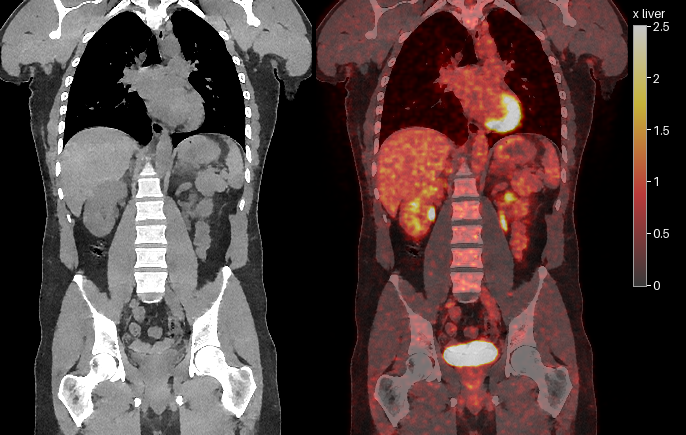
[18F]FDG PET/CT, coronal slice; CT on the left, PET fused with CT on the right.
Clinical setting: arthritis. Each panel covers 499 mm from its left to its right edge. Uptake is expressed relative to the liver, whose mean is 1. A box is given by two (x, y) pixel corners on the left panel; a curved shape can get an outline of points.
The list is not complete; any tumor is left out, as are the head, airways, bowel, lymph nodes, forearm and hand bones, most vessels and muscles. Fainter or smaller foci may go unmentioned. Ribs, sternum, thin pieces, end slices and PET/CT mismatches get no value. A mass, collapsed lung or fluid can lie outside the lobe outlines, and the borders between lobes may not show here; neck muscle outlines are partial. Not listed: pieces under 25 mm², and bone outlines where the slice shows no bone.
The plane lies in the middle of the trunk.
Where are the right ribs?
At (110, 0)-(129, 14) and (136, 11)-(143, 19) and (82, 32)-(93, 41) and (72, 59)-(79, 65) and (65, 76)-(71, 85) and (61, 94)-(67, 100) and (60, 105)-(65, 114) and (59, 121)-(64, 133) and (58, 139)-(61, 154) and (55, 162)-(59, 175) and (58, 189)-(62, 199) and (66, 215)-(70, 221).
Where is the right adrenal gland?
At (128, 161)-(132, 173).
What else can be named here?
Left iliopsoas: (164, 200)-(221, 319); mean uptake 0.2 times the liver's
Liver: (61, 126)-(134, 215); here 1.0 times the whole liver's mean
Right scapula: outline (54, 0) (61, 0) (65, 6) (75, 6) (87, 0) (98, 1) (82, 3) (66, 11) (61, 19) (59, 35) (57, 38) (51, 38) (50, 31) (58, 24) (58, 10); mean uptake 0.4 times the liver's
Left adrenal gland: (175, 161)-(179, 166)
Left ilium and acetabulum: outline (224, 265) (228, 265) (231, 273) (223, 289) (216, 314) (216, 336) (219, 346) (216, 349) (205, 349) (196, 357) (196, 365) (201, 373) (194, 373) (190, 376) (189, 366) (194, 321) (204, 314) (217, 298) (224, 279) (224, 272) (222, 271); mean uptake 0.3 times the liver's
Pulmonary artery: outline (172, 59) (181, 59) (184, 62) (184, 69) (178, 71) (166, 69) (157, 74) (144, 75) (142, 78) (133, 80) (127, 78) (131, 71) (138, 71) (143, 67) (167, 67); mean uptake 0.8 times the liver's
Pancreas: (202, 171)-(225, 189); mean uptake 0.7 times the liver's
Right kidney: (83, 180)-(126, 235); mean uptake 1.3 times the liver's
Right gluteus minimus: outline (85, 312) (88, 312) (91, 317) (93, 343) (85, 363) (78, 371) (71, 373) (82, 355) (85, 335); mean uptake 0.3 times the liver's
Portal and splenic vein: (208, 167)-(216, 173)
Right upper lobe: (74, 10)-(150, 76); mean uptake 0.2 times the liver's
Right lower lobe: (63, 77)-(151, 144); mean uptake 0.3 times the liver's
Left atrium: (141, 76)-(184, 121); mean uptake 0.9 times the liver's
Spleen: (225, 137)-(242, 188); mean uptake 0.8 times the liver's
Right ilium and acetabulum: outline (77, 272) (92, 304) (101, 314) (113, 322) (118, 354) (120, 355) (123, 370) (122, 380) (120, 378) (110, 379) (116, 370) (112, 361) (104, 355) (95, 356) (91, 351) (94, 341) (93, 314) (81, 294) (79, 285) (73, 279); mean uptake 0.4 times the liver's
Left scapula: (235, 0)-(259, 24); mean uptake 0.4 times the liver's
Left iliac vein: (164, 286)-(182, 319); mean uptake 0.7 times the liver's
Vertebrae (parts of 8 levels): (132, 0)-(174, 15) and (146, 15)-(160, 26) and (140, 164)-(153, 174) and (135, 177)-(160, 195) and (135, 201)-(165, 219) and (135, 224)-(165, 241) and (135, 247)-(167, 266) and (133, 271)-(167, 291); mean uptake 0.8 times the liver's
Left kidney: (197, 197)-(212, 215) and (196, 177)-(213, 194)
Left gluteus medius: (223, 276)-(255, 361); mean uptake 0.2 times the liver's
Right gluteus medius: (54, 282)-(83, 378); mean uptake 0.2 times the liver's
Right femur: (58, 352)-(115, 425); mean uptake 0.1 times the liver's
Right middle lobe: (79, 75)-(131, 95); mean uptake 0.3 times the liver's
Left lower lobe: (172, 110)-(244, 148); mean uptake 0.3 times the liver's
Urinary bladder: (166, 350)-(176, 358)
Right inferior pubic (ischiopubic) ramus: (135, 397)-(140, 405)
Myocardium: (182, 91)-(204, 128); above 2.5 times the liver's mean, the top of the scale
Left femur: (196, 346)-(256, 416); mean uptake 0.1 times the liver's
Stomach: (178, 134)-(220, 163); mean uptake 0.8 times the liver's
Sacrum: (143, 299)-(158, 301)
Left inferior pubic (ischiopubic) ramus: (175, 394)-(181, 404)
Left gluteus minimus: (218, 307)-(237, 363); mean uptake 0.2 times the liver's
Right iliopsoas: (82, 204)-(135, 319); mean uptake 0.2 times the liver's
Left upper lobe: (171, 9)-(244, 114); mean uptake 0.2 times the liver's
Right gluteus maximus: (54, 362)-(55, 368)
Left ventricle: (183, 97)-(192, 116)
Aorta: (155, 131)-(171, 170) and (163, 39)-(179, 54); mean uptake 0.8 times the liver's
Left ribs: (178, 0)-(203, 16) and (218, 31)-(227, 39) and (232, 56)-(239, 64) and (238, 74)-(243, 81) and (243, 91)-(248, 99) and (244, 107)-(249, 116) and (244, 125)-(249, 138) and (246, 146)-(250, 161) and (246, 170)-(248, 181) and (240, 200)-(243, 210)
Increased uptake in or close to the urinary bladder lies at (127, 341)-(180, 365); peak above 2.5 times the liver's mean, the top of the scale. On PET there is increased uptake at (190, 194)-(195, 199), in or next to the left kidney (peak uptake 2.3 times the liver's mean). On PET there is increased uptake at (95, 202)-(100, 206) and (112, 207)-(118, 219), in or next to the right kidney (highest among them: peak above 2.5 times the liver's mean, the top of the scale). The bladder's uptake reaches beyond its CT outline.
There is increased uptake at (185, 216)-(189, 229) (peak above 2.5 times the liver's mean, the top of the scale).